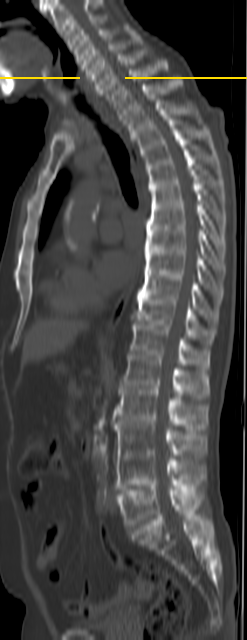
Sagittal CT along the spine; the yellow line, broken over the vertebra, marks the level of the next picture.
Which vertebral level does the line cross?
Level: C6.
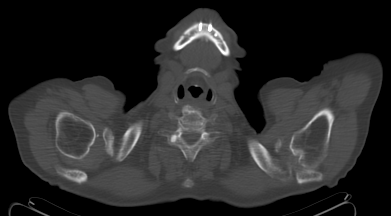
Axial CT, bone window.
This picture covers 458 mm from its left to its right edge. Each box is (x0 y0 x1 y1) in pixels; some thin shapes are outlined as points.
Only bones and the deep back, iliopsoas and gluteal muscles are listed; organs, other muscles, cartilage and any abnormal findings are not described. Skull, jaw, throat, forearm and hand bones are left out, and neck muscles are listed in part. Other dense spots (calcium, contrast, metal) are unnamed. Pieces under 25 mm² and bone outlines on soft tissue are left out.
On this slice:
C6: (169 111 216 130)
Part of C7: outline 179,124 186,129 181,137 188,145 194,144 200,138 201,133 197,130 201,127 205,132 219,134 204,145 192,161 188,161 179,147 170,144 166,136 158,133 161,130 175,131
Part of T1: (185 180 190 185)
Left clavicle: (250 143 291 180)
Right clavicle: (111 126 139 161)
Left humerus: (290 107 334 167)
Right humerus: (55 110 97 159)
Left scapula: (288 159 321 182) and (276 142 280 148)
Right scapula: (56 166 86 182) and (103 129 115 157)
Left paraspinal muscles (part): (195 148 216 175)
Right paraspinal muscles (part): (160 147 181 173)